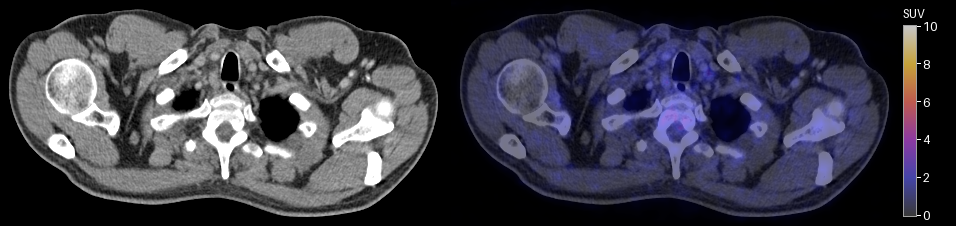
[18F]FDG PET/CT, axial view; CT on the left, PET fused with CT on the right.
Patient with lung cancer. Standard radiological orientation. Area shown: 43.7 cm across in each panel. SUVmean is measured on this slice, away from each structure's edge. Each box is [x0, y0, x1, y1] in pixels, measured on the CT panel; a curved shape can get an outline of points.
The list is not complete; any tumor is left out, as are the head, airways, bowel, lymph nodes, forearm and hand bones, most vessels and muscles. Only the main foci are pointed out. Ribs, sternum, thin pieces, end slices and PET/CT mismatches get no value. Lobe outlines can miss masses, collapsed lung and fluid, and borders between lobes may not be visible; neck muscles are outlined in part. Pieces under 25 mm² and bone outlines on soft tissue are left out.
The slice passes through the thoracic inlet.
[{"structure": "left upper lobe", "location": "[262, 100, 296, 139]"}, {"structure": "right upper lobe", "location": "[176, 100, 185, 106]"}, {"structure": "left thyroid lobe", "location": "[230, 42, 251, 63]"}, {"structure": "right thyroid lobe", "location": "[210, 41, 229, 60]"}, {"structure": "left deep back muscles", "location": "[231, 149, 261, 176]", "uptake": "SUVmean 0.7"}, {"structure": "right deep back muscles", "location": "[185, 141, 218, 173]", "uptake": "SUVmean 0.8"}, {"structure": "left clavicle", "location": "[266, 50, 288, 71]", "uptake": "SUVmean 0.6"}, {"structure": "right clavicle", "location": "[159, 49, 187, 74]", "uptake": "SUVmean 0.5"}, {"structure": "left humerus", "location": "[371, 98, 394, 119]"}, {"structure": "right humerus", "location": "[45, 59, 96, 116]", "uptake": "SUVmean 0.5"}, {"structure": "left scapula", "location": "[333, 107, 393, 146] and [365, 149, 381, 184]", "uptake": "SUVmean 1.4"}, {"structure": "right scapula", "location": "[70, 103, 118, 134] and [47, 134, 74, 158]", "uptake": "SUVmean 0.7"}, {"structure": "vertebrae (parts of three levels)", "location": "[211, 92, 244, 106] and [203, 111, 245, 177] and [186, 141, 195, 150] and [243, 143, 261, 156]", "uptake": "SUVmean 2.2"}, {"structure": "right ribs", "location": "[157, 89, 173, 103] and outline 205,102 208,102 210,109 204,116 179,117 162,130 158,128 156,130 152,125 152,120 156,118 163,115 187,115 199,109"}, {"structure": "left ribs", "location": "[289, 94, 308, 110] and [244, 106, 254, 120] and [299, 123, 315, 136] and [266, 146, 288, 156]"}]